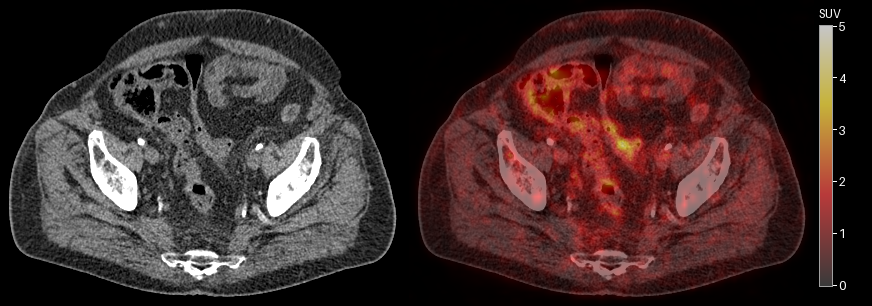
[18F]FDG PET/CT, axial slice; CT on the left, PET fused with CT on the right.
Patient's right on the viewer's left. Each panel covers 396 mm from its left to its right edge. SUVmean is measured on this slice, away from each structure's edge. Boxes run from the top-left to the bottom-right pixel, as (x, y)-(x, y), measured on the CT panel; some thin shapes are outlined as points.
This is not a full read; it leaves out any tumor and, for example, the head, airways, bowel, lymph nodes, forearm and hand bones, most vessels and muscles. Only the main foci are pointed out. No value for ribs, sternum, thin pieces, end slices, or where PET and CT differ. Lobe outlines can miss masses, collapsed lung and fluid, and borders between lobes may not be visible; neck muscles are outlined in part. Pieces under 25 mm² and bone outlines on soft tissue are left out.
Pelvis.
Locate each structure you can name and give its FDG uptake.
| Structure | Location | Uptake |
|---|---|---|
| left external iliac artery | (255, 143)-(262, 150) | - |
| right external iliac artery | (137, 137)-(144, 144) | - |
| left external iliac vein | (246, 151)-(260, 169) | - |
| right external iliac vein | (145, 145)-(159, 162) | - |
| left gluteus maximus | (241, 227)-(354, 275) | SUVmean about 0.6 |
| right gluteus maximus | (40, 202)-(165, 276) | SUVmean about 0.6 |
| left gluteus medius | outline (349, 140) (356, 142) (357, 166) (364, 180) (361, 204) (354, 215) (344, 223) (283, 229) (281, 227) (286, 222) (334, 184) (343, 148) | SUVmean about 0.9 |
| right gluteus medius | (38, 145)-(87, 215) and (106, 216)-(113, 221) | SUVmean about 0.7 |
| left gluteus minimus | outline (335, 137) (344, 142) (344, 147) (337, 156) (327, 186) (307, 204) (298, 206) (322, 172) (326, 143) | SUVmean about 0.7 |
| right gluteus minimus | outline (66, 136) (74, 137) (79, 143) (83, 170) (105, 194) (108, 204) (86, 195) (64, 164) (63, 139) | SUVmean about 0.6 |
| left iliopsoas | outline (315, 119) (324, 126) (321, 132) (306, 136) (284, 169) (266, 172) (261, 166) (263, 148) (269, 143) (280, 145) | SUVmean about 0.9 |
| right iliopsoas | outline (78, 117) (87, 117) (123, 142) (136, 145) (140, 151) (139, 164) (133, 169) (124, 166) (108, 149) (99, 132) (78, 126) | SUVmean about 0.8 |
| left hip bone | (267, 138)-(320, 215) | SUVmean about 0.8 |
| right ilium | (87, 130)-(135, 211) | SUVmean about 1.1 |
| sacrum | (161, 251)-(243, 278) | SUVmean about 0.7 |